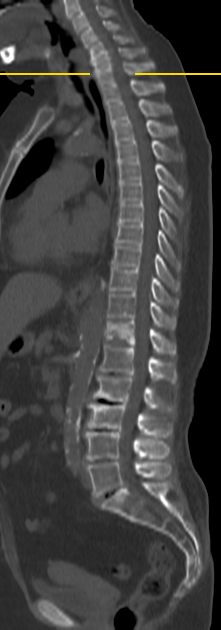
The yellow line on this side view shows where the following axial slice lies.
The line crosses the C7 vertebral body.
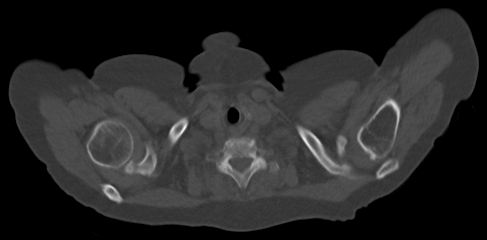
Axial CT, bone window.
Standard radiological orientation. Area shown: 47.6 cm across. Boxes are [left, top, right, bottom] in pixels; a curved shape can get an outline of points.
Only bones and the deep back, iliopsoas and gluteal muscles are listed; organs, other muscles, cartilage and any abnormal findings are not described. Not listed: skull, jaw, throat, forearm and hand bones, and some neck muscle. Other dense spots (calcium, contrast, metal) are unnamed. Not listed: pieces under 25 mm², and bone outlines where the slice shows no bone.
Labeled structures:
- C7 vertebra: [206, 140, 273, 188]
- Part of T1: [271, 162, 279, 171]
- Left clavicle: outline 297,125 313,134 337,162 351,164 357,176 335,174 324,167 298,132
- Right clavicle: [168, 117, 188, 146]
- Left humerus: [356, 97, 400, 160]
- Right humerus: [87, 120, 133, 169]
- Left scapula: [377, 156, 397, 179] and [334, 136, 346, 162]
- Right scapula: [119, 145, 156, 176] and [101, 184, 121, 202]
- Left deep back muscles (part): [250, 172, 276, 196]
- Right deep back muscles (part): [205, 173, 235, 197]